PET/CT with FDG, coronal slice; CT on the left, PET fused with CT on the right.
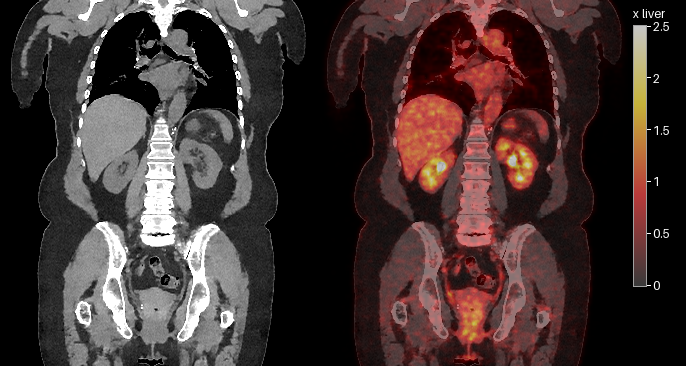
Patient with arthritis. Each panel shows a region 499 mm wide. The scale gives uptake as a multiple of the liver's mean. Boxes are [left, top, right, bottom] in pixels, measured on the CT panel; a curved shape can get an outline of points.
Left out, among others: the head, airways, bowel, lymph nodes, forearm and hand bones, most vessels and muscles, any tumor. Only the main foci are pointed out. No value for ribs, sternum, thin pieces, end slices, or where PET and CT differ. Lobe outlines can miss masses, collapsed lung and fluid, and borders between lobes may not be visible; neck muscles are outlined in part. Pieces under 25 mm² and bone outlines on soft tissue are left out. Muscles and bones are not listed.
The plane lies in the back part of the trunk.
Outlined structures:
- Right adrenal gland: [142, 132, 144, 136]
- Left kidney: [180, 137, 221, 188]; mean uptake 1.4 times the liver's
- Right kidney: [102, 149, 137, 191]; mean uptake 1.3 times the liver's
- Liver: [81, 94, 145, 180]; here 1.0 times the whole liver's mean
- Left lower lobe: [184, 25, 237, 114]; mean uptake 0.2 times the liver's
- Right lower lobe: [89, 52, 158, 113]; mean uptake 0.3 times the liver's
- Left upper lobe: [173, 9, 215, 54]; mean uptake 0.2 times the liver's
- Right upper lobe: [98, 10, 159, 58]; mean uptake 0.2 times the liver's
- Spleen: outline 207,109 219,110 228,117 232,127 230,140 226,141 224,139 219,121 202,110; mean uptake 0.6 times the liver's
- Stomach: [186, 119, 198, 129]
- Left atrium: [149, 65, 178, 85]; mean uptake 0.9 times the liver's
- Aorta: [168, 91, 186, 121] and [172, 30, 187, 45]; mean uptake 0.9 times the liver's
- Portal and splenic vein: [211, 131, 215, 134]
- Pulmonary artery: [176, 46, 189, 54] and [140, 59, 146, 63]
Increased uptake in or close to the left kidney lies at [192, 155, 199, 165], [200, 175, 206, 180] and [208, 162, 213, 166]; brightest of these: peak above 2.5 times the liver's mean, the top of the scale. On PET there is increased uptake at [108, 170, 112, 175], [113, 177, 116, 183] and [121, 161, 128, 173], in or next to the right kidney (brightest of these: peak above 2.5 times the liver's mean, the top of the scale).